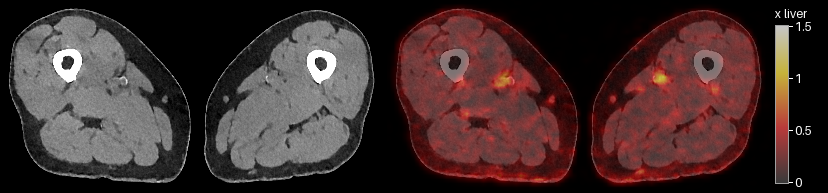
FDG PET/CT, axial view; left: CT; right: fused PET/CT.
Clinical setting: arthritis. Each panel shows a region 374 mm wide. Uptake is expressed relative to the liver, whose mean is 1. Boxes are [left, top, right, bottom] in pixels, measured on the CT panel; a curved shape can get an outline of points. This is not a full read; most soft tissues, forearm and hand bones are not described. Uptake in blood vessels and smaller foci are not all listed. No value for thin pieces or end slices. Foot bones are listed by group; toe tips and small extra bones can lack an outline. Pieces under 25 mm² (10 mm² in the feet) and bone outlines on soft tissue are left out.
Thigh level.
Left femur, [306, 48, 336, 83], mean uptake 0.1 times the liver's. Right femur [53, 47, 81, 81]: mean uptake 0.1 times the liver's.